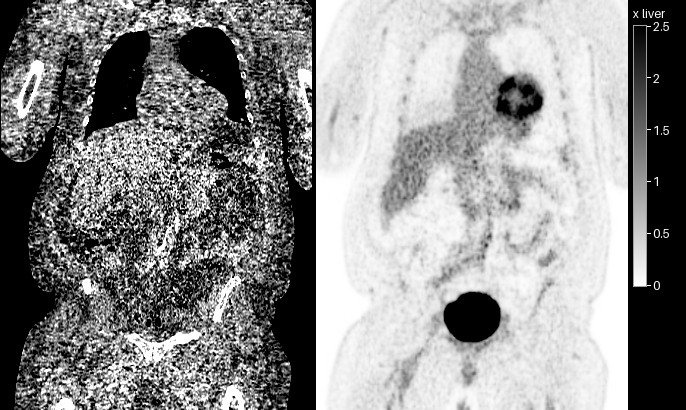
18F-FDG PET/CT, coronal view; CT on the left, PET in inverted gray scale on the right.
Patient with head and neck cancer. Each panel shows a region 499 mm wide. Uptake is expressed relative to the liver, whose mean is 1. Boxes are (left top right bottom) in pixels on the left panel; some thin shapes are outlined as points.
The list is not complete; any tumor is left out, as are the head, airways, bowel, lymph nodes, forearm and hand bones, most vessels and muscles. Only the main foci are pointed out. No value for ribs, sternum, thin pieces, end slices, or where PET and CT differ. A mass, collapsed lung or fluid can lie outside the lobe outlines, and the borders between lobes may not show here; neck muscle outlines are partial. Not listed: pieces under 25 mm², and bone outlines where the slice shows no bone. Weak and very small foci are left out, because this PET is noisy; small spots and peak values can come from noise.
The plane lies in the middle of the trunk.
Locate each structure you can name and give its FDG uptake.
Outlined structures:
Bladder: (138 328 166 339); peak above the display maximum of 2.5 x liver
Gallbladder: (118 180 137 197); about 0.3 x liver
Liver: (69 122 188 226); here 1.0 times the whole liver's mean
Lower lobe of the left lung: (243 124 248 126)
Middle lobe of the right lung: (85 86 140 137); about 0.3 x liver
Upper lobe of the left lung: (179 29 246 123); about 0.3 x liver
Upper lobe of the right lung: (94 34 148 96); about 0.2 x liver
Pancreas: (185 160 197 178); about 1.0 x liver
Spleen: (243 149 251 166)
Stomach with its contents: (185 129 212 148); about 0.8 x liver
Left lobe of the thyroid: (169 6 178 15)
Right lobe of the thyroid: (160 9 163 12)
Heart muscle: outline 196,85 213,86 224,95 227,100 227,109 220,118 211,122 199,123 198,125 179,121 172,108 176,108 191,119 208,119 215,116 221,109 221,100 211,91 198,91 194,94 184,93 185,89; about 1.9 x liver
Right atrium: (136 85 169 122); about 1.0 x liver
Left ventricle: (172 92 220 118); about 2.2 x liver
Right ventricle: (168 110 178 122)
Aorta: (145 47 172 97) and (160 201 177 252) and (171 195 174 198); about 0.9 x liver
Left common iliac artery: (160 255 167 273); about 0.8 x liver
Left external iliac or femoral artery: (186 313 192 318)
Right iliac artery: (139 253 159 274); about 0.7 x liver
Right external iliac or femoral artery: (117 312 124 318)
Left external iliac or femoral vein: (183 318 189 330)
Right external iliac or femoral vein: (117 318 125 328)
IVC: (149 225 158 249)
Portal or splenic vein: (127 167 140 175) and (180 168 185 173)
Pulmonary artery: (167 63 187 82); about 0.9 x liver
Left gluteus medius: (235 293 254 330); about 0.3 x liver
Left gluteus minimus: (224 291 239 334); about 0.2 x liver
Left iliopsoas muscle: outline 222,281 226,281 224,290 213,309 207,324 208,336 205,336 199,325 195,323 194,318 200,302 and (211 340 229 375); about 0.2 x liver
Right iliopsoas muscle: (83 288 112 356); about 0.3 x liver
Left pubis: outline 194,329 199,332 197,339 188,340 185,343 175,343 165,351 159,361 154,361 155,343 168,340 177,332 189,334; about 0.9 x liver
Left iliac bone: outline 231,277 238,277 240,280 237,285 229,290 219,320 214,323 214,310 224,293 227,281; about 0.8 x liver
Right pubis: (127 334 152 361); about 1.0 x liver
Right iliac bone: (82 278 90 293)
Left clavicle: (178 13 183 22) and (215 0 224 2)
Right clavicle: (118 0 132 8) and (152 18 155 22) and (141 12 144 15); about 0.4 x liver
Left femur: (222 385 243 409); about 0.5 x liver
Right femur: (54 397 73 409); about 0.3 x liver
Left humerus: (298 67 311 119); about 0.3 x liver
Right humerus: (17 60 42 119); about 0.3 x liver
Right ribs: (130 22 142 31) and (117 32 121 34) and (103 45 108 50) and (94 60 99 65) and (90 78 94 84) and (87 97 92 104) and (83 116 88 125) and (78 142 81 150) and (74 163 78 167)
Left ribs: (196 19 208 27) and (219 25 224 28) and (232 40 237 44) and (238 54 242 60) and (241 72 245 78) and (245 91 249 99) and (247 113 252 122) and (254 138 258 145) and (258 163 261 169)
Increased uptake in or close to the bladder lies at (128 293 183 342); peak above the display maximum of 2.5 x liver. The bladder's area of uptake on PET is larger than its outline on the CT.